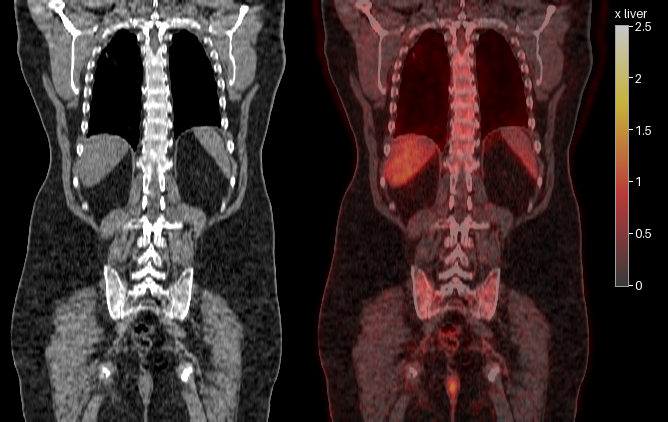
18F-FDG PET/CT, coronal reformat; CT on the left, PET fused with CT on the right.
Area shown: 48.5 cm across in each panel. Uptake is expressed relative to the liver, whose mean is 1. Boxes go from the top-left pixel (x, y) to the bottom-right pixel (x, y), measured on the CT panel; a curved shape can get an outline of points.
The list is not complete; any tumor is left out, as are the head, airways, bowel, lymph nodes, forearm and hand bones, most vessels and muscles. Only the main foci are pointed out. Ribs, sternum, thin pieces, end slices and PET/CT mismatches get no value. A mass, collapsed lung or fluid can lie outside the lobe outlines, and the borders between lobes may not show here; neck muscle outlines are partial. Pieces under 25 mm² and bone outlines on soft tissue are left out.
The plane lies in the back part of the trunk.
Structures:
Liver: (76, 134) to (128, 187); mean uptake on this slice 0.9 times the whole liver's mean
Left lower lobe: (170, 31) to (219, 137); mean uptake 0.3 times the liver's
Right lower lobe: (89, 56) to (142, 149); mean uptake 0.3 times the liver's
Right upper lobe: (95, 31) to (139, 83); mean uptake 0.3 times the liver's
Spleen: (194, 128) to (230, 174); mean uptake 0.6 times the liver's
Left deep back muscles: (161, 225) to (191, 271) and (159, 0) to (177, 21); mean uptake 0.3 times the liver's
Right deep back muscles: (111, 241) to (140, 274) and (132, 0) to (151, 21); mean uptake 0.3 times the liver's
Left gluteus maximus: (203, 294) to (241, 421); mean uptake 0.2 times the liver's
Right gluteus maximus: (48, 288) to (98, 421); mean uptake 0.2 times the liver's
Left gluteus medius: (195, 281) to (202, 293)
Right gluteus medius: (97, 278) to (104, 293)
Left psoas: (170, 188) to (177, 199)
Right psoas: (128, 178) to (139, 218)
Left ilium: (172, 269) to (192, 318); mean uptake 0.6 times the liver's
Left ischium: (181, 366) to (191, 380)
Right ilium: (104, 266) to (123, 318); mean uptake 0.6 times the liver's
Right ischium: (102, 366) to (109, 377)
Sacrum: outline (146, 278) (151, 278) (155, 284) (159, 284) (162, 291) (168, 291) (168, 296) (172, 300) (172, 315) (165, 315) (165, 306) (162, 300) (158, 299) (157, 296) (152, 296) (151, 288) (146, 287) (142, 296) (137, 296) (136, 299) (132, 300) (131, 305) (133, 308) (131, 312) (121, 318) (121, 303) (126, 299) (128, 291) (133, 291) (135, 284) (141, 284) and (137, 300) to (156, 308); mean uptake 0.5 times the liver's
Left scapula: outline (242, 6) (246, 6) (245, 15) (239, 27) (233, 31) (231, 38) (231, 55) (235, 71) (233, 83) (230, 83) (233, 77) (233, 63) (229, 55) (229, 38) (216, 37) (216, 34) (212, 33) (209, 28) (212, 28) (213, 31) (230, 31) (239, 18)
Right scapula: outline (52, 0) (60, 0) (63, 3) (63, 15) (66, 19) (69, 19) (73, 27) (77, 28) (78, 31) (88, 31) (89, 28) (91, 31) (92, 28) (96, 28) (93, 33) (80, 33) (79, 37) (76, 37) (74, 41) (72, 80) (74, 87) (77, 88) (77, 93) (72, 90) (71, 83) (72, 34) (64, 27) (64, 22) (59, 13) (53, 12) (52, 8) (48, 8) (48, 3) (51, 3); mean uptake 0.4 times the liver's
Vertebrae (parts of 17 levels): (153, 0) to (156, 5) and (151, 13) to (158, 18) and (134, 19) to (152, 30) and (156, 19) to (174, 30) and (143, 28) to (149, 49) and (158, 31) to (163, 43) and (145, 47) to (162, 62) and (146, 63) to (163, 77) and (146, 75) to (164, 90) and (146, 91) to (167, 105) and (146, 106) to (167, 121) and (144, 122) to (167, 137) and (142, 138) to (167, 155) and (140, 156) to (167, 177) and (143, 175) to (150, 193) and (159, 178) to (164, 190) and (142, 197) to (146, 208) and (160, 197) to (164, 208) and outline (142, 216) (145, 216) (152, 228) (154, 222) (157, 222) (160, 216) (163, 216) (164, 221) (170, 222) (171, 225) (174, 222) (181, 222) (181, 227) (162, 227) (159, 246) (154, 243) (155, 231) (151, 230) (147, 246) (143, 246) (143, 228) (125, 227) (127, 222) (135, 222) (136, 219) (141, 219) and (137, 238) to (142, 246) and (161, 238) to (165, 246) and (138, 244) to (160, 265) and (133, 263) to (163, 277); mean uptake 0.7 times the liver's
Right ribs: outline (130, 19) (132, 22) (134, 22) (134, 27) (117, 27) (116, 30) (112, 30) (111, 33) (107, 33) (106, 37) (102, 37) (102, 34) (105, 33) (107, 28) (115, 28) (116, 25) (120, 25) (121, 22) (129, 22) and (138, 31) to (142, 40) and (92, 47) to (99, 55) and (141, 47) to (145, 52) and (88, 63) to (93, 68) and (86, 75) to (91, 83) and (84, 88) to (90, 96) and (143, 88) to (145, 93) and (83, 103) to (88, 115) and (81, 122) to (86, 133) and (77, 144) to (82, 155) and (73, 178) to (77, 187) and (83, 203) to (86, 208)
Left ribs: (173, 22) to (199, 27) and (165, 34) to (170, 37) and (205, 38) to (212, 46) and (162, 44) to (166, 52) and (211, 50) to (217, 58) and (164, 59) to (165, 65) and (214, 66) to (220, 74) and (218, 81) to (224, 90) and (166, 88) to (168, 93) and (220, 97) to (224, 108) and (168, 103) to (170, 112) and (222, 119) to (227, 130) and (168, 122) to (171, 127) and (228, 141) to (233, 152) and (169, 141) to (171, 146) and (169, 163) to (171, 168) and (231, 178) to (234, 187) and (222, 203) to (224, 212)